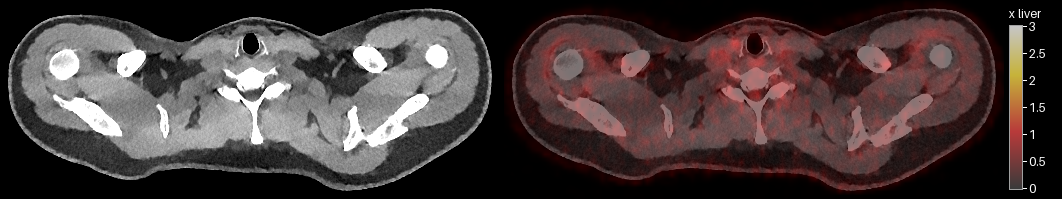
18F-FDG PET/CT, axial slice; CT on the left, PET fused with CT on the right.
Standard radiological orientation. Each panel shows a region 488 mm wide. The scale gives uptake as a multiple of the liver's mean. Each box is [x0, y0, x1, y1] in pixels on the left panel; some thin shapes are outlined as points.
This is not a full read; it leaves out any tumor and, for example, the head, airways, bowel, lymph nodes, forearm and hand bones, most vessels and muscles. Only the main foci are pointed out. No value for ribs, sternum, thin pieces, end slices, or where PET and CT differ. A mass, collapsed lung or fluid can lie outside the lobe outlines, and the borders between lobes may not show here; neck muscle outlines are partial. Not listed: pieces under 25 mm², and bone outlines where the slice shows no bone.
Level of the lower cervical spine.
| Structure | Location | Uptake |
|---|---|---|
| left lobe of the thyroid | [271, 42, 279, 53] | - |
| right lobe of the thyroid | [223, 41, 233, 56] | - |
| left paraspinal muscles (part) | [262, 100, 295, 138] | about 0.3 x liver |
| right paraspinal muscles (part) | [210, 103, 249, 136] | about 0.3 x liver |
| left clavicle | [351, 45, 388, 72] | about 0.3 x liver |
| right clavicle | [114, 48, 147, 75] | about 0.3 x liver |
| left humerus | [421, 41, 451, 73] | about 0.1 x liver |
| right humerus | [48, 45, 82, 86] | about 0.1 x liver |
| left scapula | outline 417,94 426,96 425,104 403,119 403,133 376,146 344,149 344,143 351,135 351,114 357,108 360,108 363,126 373,130 409,97 | about 0.4 x liver |
| right scapula | [69, 99, 125, 138] and [157, 108, 167, 138] | about 0.3 x liver |
| cervical vertebrae (parts of two levels) | [238, 68, 264, 87] and outline 237,82 244,88 237,92 251,104 265,92 260,89 263,82 266,87 286,82 291,85 291,89 266,98 260,105 257,129 262,142 259,144 251,139 254,125 249,111 239,101 214,93 215,88 236,88 | about 0.5 x liver |